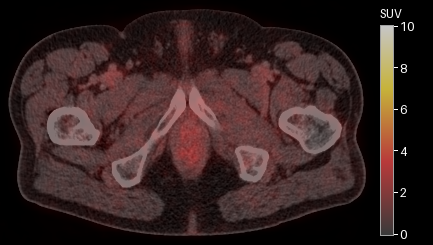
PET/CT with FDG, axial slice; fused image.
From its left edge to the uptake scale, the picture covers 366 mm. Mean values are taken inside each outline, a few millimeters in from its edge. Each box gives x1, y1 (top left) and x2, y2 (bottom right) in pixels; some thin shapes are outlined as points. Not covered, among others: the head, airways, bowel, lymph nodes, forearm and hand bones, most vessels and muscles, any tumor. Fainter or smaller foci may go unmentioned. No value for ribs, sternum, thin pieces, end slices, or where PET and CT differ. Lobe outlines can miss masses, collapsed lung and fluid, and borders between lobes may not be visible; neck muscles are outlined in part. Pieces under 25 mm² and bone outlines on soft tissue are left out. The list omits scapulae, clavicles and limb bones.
Pelvic level.
Outlined structures:
Left gluteus maximus: x1=222 y1=153 x2=349 y2=220; SUVmean 0.7
Right gluteus maximus: x1=36 y1=159 x2=161 y2=217; SUVmean 0.6
Left iliopsoas: x1=274 y1=78 x2=303 y2=104; SUVmean 1.1
Right iliopsoas: x1=80 y1=93 x2=96 y2=115
Left hip bone: x1=234 y1=145 x2=267 y2=181 and x1=190 y1=85 x2=221 y2=132; SUVmean 1.1
Right hip bone: outline 177,88 184,95 184,109 150,147 142,162 139,181 122,186 113,175 113,162 133,155 150,140; SUVmean 0.8